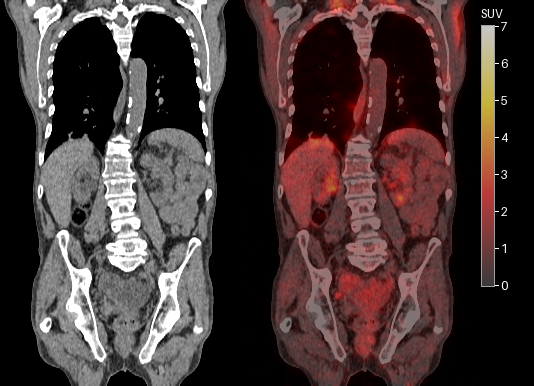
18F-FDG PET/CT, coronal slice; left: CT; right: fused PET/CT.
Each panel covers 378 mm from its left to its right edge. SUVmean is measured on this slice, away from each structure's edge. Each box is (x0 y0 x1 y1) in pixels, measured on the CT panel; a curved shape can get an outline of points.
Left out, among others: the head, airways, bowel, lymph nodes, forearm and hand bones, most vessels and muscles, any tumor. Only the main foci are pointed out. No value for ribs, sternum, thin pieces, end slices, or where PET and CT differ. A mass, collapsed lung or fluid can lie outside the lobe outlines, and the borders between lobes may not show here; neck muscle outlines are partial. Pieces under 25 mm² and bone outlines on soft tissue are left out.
The plane lies in the back part of the trunk.
Structures:
- Urinary bladder: (132 296 145 306)
- Left kidney: (140 154 172 205); SUVmean 2.0
- Right kidney: (71 157 98 203); SUVmean 1.8
- Liver: (43 139 92 226); SUVmean 1.8
- Left lower lobe: (131 45 205 149); SUVmean 0.3
- Right lower lobe: (45 69 121 158); SUVmean 0.5
- Left upper lobe: (132 13 194 66); SUVmean 0.3
- Right upper lobe: (52 19 118 93); SUVmean 0.3
- Spleen: (147 127 203 160); SUVmean 1.5
- Aorta: (126 58 146 138); SUVmean 1.1
- Left iliac vein: (145 262 155 271)
- Left deep back muscles: (126 0 139 5)
- Right deep back muscles: (98 0 112 8)
- Left gluteus maximus: (168 334 196 385); SUVmean 0.7
- Right gluteus maximus: (48 337 74 370); SUVmean 0.5
- Left gluteus medius: (185 247 205 319); SUVmean 0.8
- Right gluteus medius: (37 240 61 316); SUVmean 0.9
- Left gluteus minimus: (176 275 189 316); SUVmean 0.7
- Right gluteus minimus: (53 270 71 316); SUVmean 0.8
- Left psoas: outline 137,176 158,219 162,234 162,241 159,246 154,243 138,207; SUVmean 0.7
- Left iliopsoas: (166 244 184 269); SUVmean 0.7
- Right psoas: (85 182 104 239); SUVmean 0.7
- Right iliopsoas: (68 238 83 263); SUVmean 0.8
- Left ilium, acetabulum and ischium: outline 191,238 197,238 200,243 196,245 186,260 176,283 175,297 179,316 174,320 169,331 156,343 149,361 140,363 138,354 149,336 152,319 160,301 159,275 163,272 173,272 179,267 185,258 188,242; SUVmean 0.6
- Right ilium, acetabulum and ischium: outline 60,230 66,230 68,234 66,250 69,261 76,268 87,268 90,272 87,295 92,309 92,316 95,320 98,342 104,350 102,361 98,361 93,355 89,343 85,340 84,335 77,327 66,306 72,291 72,281 57,237; SUVmean 0.6
- Sacrum: (109 255 144 271); SUVmean 0.9
- Right clavicle: (60 0 65 1)
- Left femur: (194 326 201 333)
- Right femur: (40 317 50 333); SUVmean 0.2
- Right humerus: (26 0 34 6)
- Left scapula: outline 177,0 205,0 205,3 200,7 200,21 208,47 208,91 205,91 202,87 207,74 207,52 201,26 190,9 178,3; SUVmean 0.6
- Right scapula: outline 54,0 58,0 59,2 60,6 59,16 58,18 56,18 51,23 48,24 40,41 40,46 39,47 39,57 37,64 37,78 39,81 40,93 42,94 45,99 45,102 43,106 39,106 39,101 38,100 39,86 37,80 37,54 40,40 40,32 38,27 38,19 35,18 34,13 37,10 38,7 41,6 52,7 54,5; SUVmean 0.5
- Vertebrae (parts of 13 levels): (116 0 121 3) and (112 4 126 12) and (124 4 141 18) and (98 7 116 18) and (112 19 131 38) and (115 39 130 51) and (118 52 128 63) and (112 135 128 141) and (105 142 130 156) and (102 157 134 175) and (104 178 134 198) and (108 199 134 218) and (112 217 139 237) and (105 238 146 254); SUVmean 1.0
- Right ribs: (73 9 99 21) and (107 22 111 29) and (59 32 65 36) and (51 43 56 50) and (49 56 53 63) and (48 69 52 78) and (48 86 52 96) and (49 105 53 115) and (45 124 50 136) and (39 152 43 164) and (37 184 42 198)
- Left ribs: (142 4 163 10) and (175 17 183 23) and (132 21 136 25) and (185 30 192 36) and (191 43 197 51) and (194 58 198 66) and (196 77 200 87) and (199 101 203 111) and (202 122 206 134) and (206 152 209 164) and (206 189 211 199)
There is a focus of increased uptake in the lower neck, left of the midline, next to a left rib (peak SUV 3.4 in this picture), at (146 0 152 3). There is a focus of increased uptake at the edge of the right deep back muscles (peak SUV 3.3 in this picture), at (91 0 103 10). There is a focus of increased uptake at the level of the lower neck or upper chest, 15 cm left of the midline (peak SUV 2.9 in this picture), at (214 11 219 35).